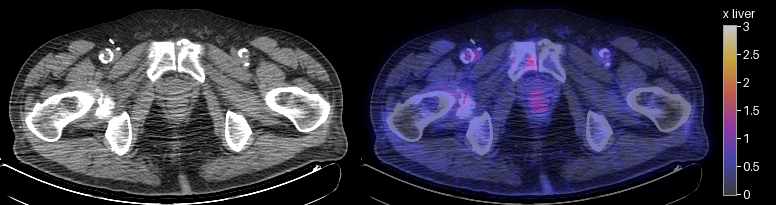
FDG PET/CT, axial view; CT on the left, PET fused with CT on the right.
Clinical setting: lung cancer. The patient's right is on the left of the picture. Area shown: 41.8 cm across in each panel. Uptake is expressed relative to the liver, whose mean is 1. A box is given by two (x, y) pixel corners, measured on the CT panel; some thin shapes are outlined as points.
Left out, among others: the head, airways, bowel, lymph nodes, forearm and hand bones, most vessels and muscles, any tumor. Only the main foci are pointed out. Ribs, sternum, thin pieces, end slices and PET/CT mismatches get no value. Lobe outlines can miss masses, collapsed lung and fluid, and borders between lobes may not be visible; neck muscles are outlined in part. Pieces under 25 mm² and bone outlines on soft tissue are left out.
Pelvic level.
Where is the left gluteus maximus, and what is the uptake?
At (202, 137)-(320, 181); mean uptake 0.3 times the liver's.
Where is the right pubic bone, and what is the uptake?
At (147, 42)-(174, 81); mean uptake 0.7 times the liver's.
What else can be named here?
Left femoral artery: (240, 51)-(245, 56)
Left ischium: (225, 111)-(251, 151); mean uptake 0.5 times the liver's
Right ischium: (105, 113)-(131, 155); mean uptake 0.5 times the liver's
Left pubic bone: (178, 39)-(204, 82); mean uptake 0.5 times the liver's
Right femur: (26, 90)-(107, 141); mean uptake 0.3 times the liver's
Left iliopsoas: (258, 62)-(283, 82); mean uptake 0.3 times the liver's
Left femur: (265, 87)-(329, 131); mean uptake 0.2 times the liver's
Right gluteus maximus: (38, 140)-(157, 183); mean uptake 0.3 times the liver's
Right iliopsoas: (69, 60)-(95, 82); mean uptake 0.4 times the liver's
Right femoral artery: (100, 50)-(111, 61)